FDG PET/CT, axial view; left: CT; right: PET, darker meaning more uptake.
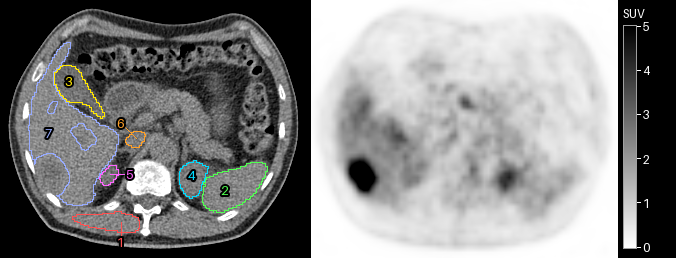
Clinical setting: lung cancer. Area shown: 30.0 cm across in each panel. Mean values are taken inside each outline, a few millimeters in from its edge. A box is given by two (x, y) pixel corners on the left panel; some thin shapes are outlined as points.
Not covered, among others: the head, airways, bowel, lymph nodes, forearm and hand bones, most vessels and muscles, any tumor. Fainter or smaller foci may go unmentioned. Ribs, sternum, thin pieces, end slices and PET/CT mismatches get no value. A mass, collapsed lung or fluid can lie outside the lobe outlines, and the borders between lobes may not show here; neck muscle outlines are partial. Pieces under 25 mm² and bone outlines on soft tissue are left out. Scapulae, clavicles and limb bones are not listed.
Abdomen.
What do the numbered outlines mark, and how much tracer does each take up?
1: right deep back muscles, SUVmean 0.6
2: spleen, SUVmean 1.7, below the liver
3: gallbladder, SUVmean 0.9, below the liver
4: left kidney, SUVmean 3.1, above the liver
5: right kidney
6: inferior vena cava, SUVmean 1.9, similar to the liver
7: liver, SUVmean 2.1
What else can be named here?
Left adrenal gland: (182, 140)-(192, 159)
Right adrenal gland: (119, 146)-(135, 153)
Pancreas: outline (173, 88) (196, 97) (210, 119) (210, 138) (230, 149) (230, 161) (213, 156) (206, 158) (194, 150) (186, 139) (182, 111) (178, 107) (162, 115) (148, 113) (151, 111) (148, 100) (157, 91); SUVmean 1.6, below the liver
Stomach: (113, 82)-(156, 104) and (213, 103)-(228, 131) and (213, 80)-(218, 90); SUVmean 1.4, below the liver
Aorta: (149, 134)-(176, 161); SUVmean 1.6, below the liver
Portal and splenic vein: (136, 114)-(153, 125) and (173, 116)-(182, 128)
Left deep back muscles: (153, 214)-(215, 236); SUVmean 0.6
Vertebra: (126, 162)-(169, 195) and (134, 205)-(159, 235)
Right ribs: (32, 63)-(42, 79) and (23, 103)-(27, 118) and (25, 151)-(33, 171) and (46, 193)-(59, 205) and (103, 201)-(119, 209)
Left ribs: (279, 85)-(284, 98) and (280, 122)-(284, 136) and (262, 172)-(272, 188) and (173, 201)-(187, 210) and (219, 211)-(238, 219)
Increased uptake in or close to the left kidney lies at (193, 173)-(199, 185); peak SUV 4.4 in this picture.
There is increased uptake at (38, 159)-(65, 191) (peak above SUV 5, the top of the scale).